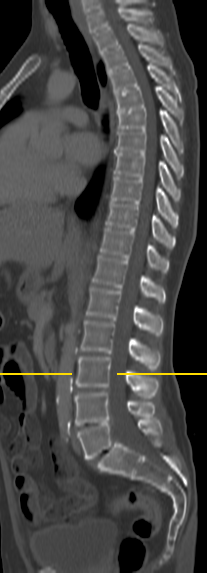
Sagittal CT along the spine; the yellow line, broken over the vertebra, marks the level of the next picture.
The line crosses the L3 vertebral body.
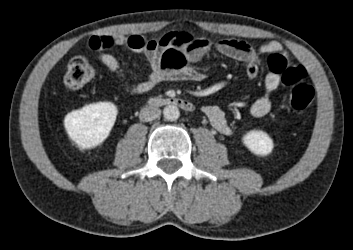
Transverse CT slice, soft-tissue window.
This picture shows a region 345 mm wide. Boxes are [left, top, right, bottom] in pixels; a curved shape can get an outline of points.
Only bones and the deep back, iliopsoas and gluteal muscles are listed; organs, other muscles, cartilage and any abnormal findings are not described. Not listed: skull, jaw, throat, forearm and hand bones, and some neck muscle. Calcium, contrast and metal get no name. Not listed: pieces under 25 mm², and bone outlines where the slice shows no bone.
Structures:
L3 vertebra: outline 162,126 184,129 190,140 188,159 194,168 215,179 207,175 191,175 190,178 179,175 168,188 168,183 158,173 152,176 138,171 128,173 148,164 149,137
Left deep back muscles: [176, 180, 238, 221]
Right deep back muscles: [96, 179, 165, 221]
Left psoas: [193, 128, 227, 168]
Right psoas: [116, 125, 145, 167]